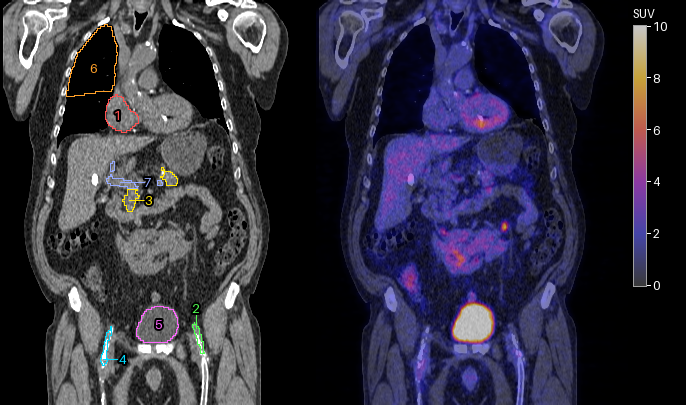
FDG PET/CT, coronal view; left: CT; right: fused PET/CT.
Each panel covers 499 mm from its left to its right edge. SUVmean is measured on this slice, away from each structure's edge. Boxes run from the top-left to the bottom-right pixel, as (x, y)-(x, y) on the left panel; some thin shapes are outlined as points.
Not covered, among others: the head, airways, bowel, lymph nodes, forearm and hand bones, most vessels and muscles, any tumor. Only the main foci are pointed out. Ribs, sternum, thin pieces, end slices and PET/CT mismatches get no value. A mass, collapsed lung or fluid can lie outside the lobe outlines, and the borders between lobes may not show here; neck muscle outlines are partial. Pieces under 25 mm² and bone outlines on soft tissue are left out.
The plane lies in the middle of the trunk.
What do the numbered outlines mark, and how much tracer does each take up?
1: right atrium, SUVmean 2.0, below the liver
2: left external iliac or femoral artery
3: pancreas, SUVmean 2.2, similar to the liver
4: right external iliac or femoral artery
5: urinary bladder, peak above SUV 10, the top of the scale
6: right upper lobe, SUVmean 0.4, well below the liver
7: portal and splenic vein, SUVmean 1.7, below the liver
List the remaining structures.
Gallbladder: (96, 199)-(100, 201)
Liver: (58, 135)-(154, 230) and (126, 157)-(135, 171); SUVmean 2.4
Right lower lobe: outline (72, 129) (89, 129) (93, 132) (70, 132) (69, 134) (65, 134) (61, 140) (58, 141) (58, 135) (61, 135) (65, 131) (71, 131)
Right middle lobe: (59, 92)-(111, 134); SUVmean 0.4, well below the liver
Left upper lobe: (158, 26)-(227, 130); SUVmean 0.4, well below the liver
Stomach: (160, 131)-(206, 175); SUVmean 1.1, below the liver
Left thyroid lobe: (148, 6)-(153, 16)
Right thyroid lobe: (127, 2)-(131, 14)
Myocardium: outline (163, 92) (175, 92) (189, 101) (193, 109) (193, 117) (189, 126) (176, 132) (155, 132) (143, 125) (141, 116) (150, 124) (159, 127) (174, 127) (185, 123) (188, 111) (181, 100) (173, 96) (152, 100) (151, 97); SUVmean 2.5, similar to the liver
Left ventricle: (140, 97)-(187, 126); SUVmean 3.1, above the liver
Aorta: (121, 47)-(154, 106); SUVmean 1.8, below the liver
Left external iliac or femoral vein: (190, 332)-(199, 355); SUVmean 1.7, below the liver
Right external iliac or femoral vein: (107, 334)-(115, 359)
Pulmonary artery: (138, 69)-(154, 89); SUVmean 1.9, below the liver
Left iliopsoas: (204, 289)-(226, 351); SUVmean 0.8
Right iliopsoas: (80, 304)-(102, 351); SUVmean 1.0
Left ilium: (226, 281)-(238, 308); SUVmean 1.4
Left pubic bone near the pubic tubercle: (157, 343)-(170, 353)
Right ilium: (68, 287)-(79, 310); SUVmean 1.6
Right pubic bone near the pubic tubercle: (138, 345)-(150, 353)
Left clavicle: (206, 0)-(242, 6); SUVmean 1.3
Right clavicle: (46, 0)-(69, 3)
Left humerus: (233, 11)-(265, 53); SUVmean 0.6
Right humerus: (19, 7)-(47, 68); SUVmean 0.6
Left scapula: (239, 0)-(255, 10) and (218, 7)-(227, 20); SUVmean 0.9
Right scapula: (44, 6)-(65, 31) and (24, 0)-(40, 5); SUVmean 1.1
Right ribs: (98, 19)-(109, 25) and (84, 32)-(90, 40) and (71, 51)-(76, 59) and (65, 67)-(70, 76) and (62, 88)-(65, 95) and (59, 105)-(64, 115) and (54, 126)-(58, 136) and (51, 154)-(54, 164) and (48, 178)-(53, 186)
Left ribs: (172, 21)-(184, 27) and (194, 32)-(199, 38) and (205, 47)-(211, 55) and (213, 64)-(217, 72) and (218, 81)-(222, 91) and (221, 99)-(225, 110) and (226, 120)-(231, 130) and (232, 142)-(236, 153) and (235, 169)-(239, 177)
There is also increased uptake at (90, 274)-(97, 286) (peak SUV 5.0 in this picture), outside the named organs. Uptake is also increased at (134, 247)-(148, 267), (185, 221)-(190, 231) and (126, 231)-(129, 233) (highest among them: peak SUV 8.2 in this picture).